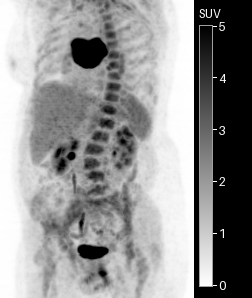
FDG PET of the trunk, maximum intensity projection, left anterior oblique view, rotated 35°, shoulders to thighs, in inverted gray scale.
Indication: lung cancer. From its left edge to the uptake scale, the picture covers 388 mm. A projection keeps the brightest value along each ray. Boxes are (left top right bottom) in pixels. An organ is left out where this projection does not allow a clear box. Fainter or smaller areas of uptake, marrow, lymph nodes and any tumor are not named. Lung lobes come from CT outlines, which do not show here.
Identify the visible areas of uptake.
[{"structure": "liver", "location": "(27 78 107 168)", "uptake": "projected value about SUV 2.4"}, {"structure": "spleen", "location": "(109 90 151 142)", "uptake": "projected value about SUV 2.6"}, {"structure": "left kidney", "location": "(107 119 139 175)", "uptake": "peak over SUV 5, where the scale ends"}, {"structure": "right kidney", "location": "(48 134 83 177)", "uptake": "peak over SUV 5, where the scale ends"}, {"structure": "urinary bladder", "location": "(72 243 110 261)", "uptake": "peak over SUV 5, where the scale ends"}]
Increased uptake in the chest, right of the midline covers (69 36 109 68) (peak over SUV 5, where the scale ends). Focal uptake in the lower neck, left of the midline, at (103 0 110 9): peak SUV 3.7 in this picture. Focal uptake in the lower neck, left of the midline, at (110 0 117 4): peak SUV 3.7 in this picture. There is a focus of increased uptake over the right deep back muscles (peak SUV 3.4 in this picture), at (117 53 124 75).
Further areas of uptake project over the abdomen or pelvis at (78 213 85 228) and (97 269 107 277); highest among them: peak over SUV 5, where the scale ends.